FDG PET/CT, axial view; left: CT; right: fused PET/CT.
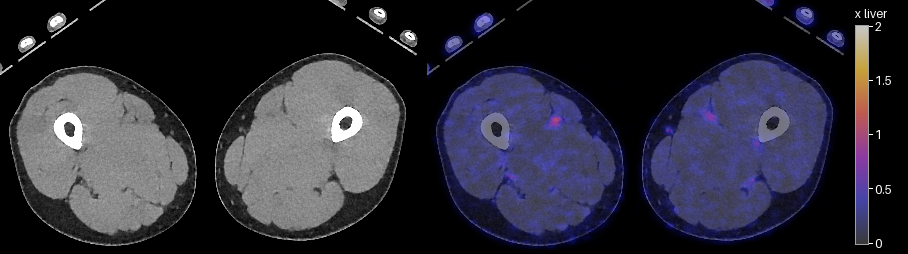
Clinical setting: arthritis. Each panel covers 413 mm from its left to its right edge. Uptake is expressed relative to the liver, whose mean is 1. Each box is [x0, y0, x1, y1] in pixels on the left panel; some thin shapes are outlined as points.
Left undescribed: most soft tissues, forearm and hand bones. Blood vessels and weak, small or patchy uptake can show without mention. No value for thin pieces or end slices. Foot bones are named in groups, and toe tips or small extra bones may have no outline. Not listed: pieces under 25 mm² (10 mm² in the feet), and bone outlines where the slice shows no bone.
Thighs.
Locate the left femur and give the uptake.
At [331, 105, 362, 140]; mean uptake 0.1 times the liver's.
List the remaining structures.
Right femur: [53, 111, 83, 148]; mean uptake 0.1 times the liver's